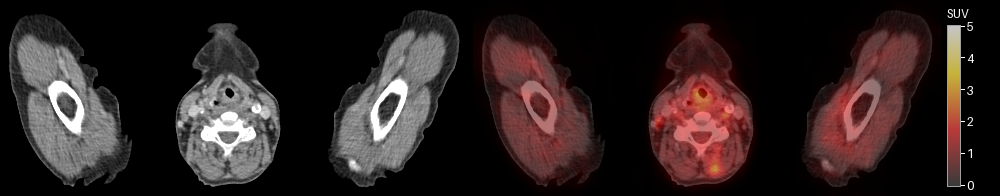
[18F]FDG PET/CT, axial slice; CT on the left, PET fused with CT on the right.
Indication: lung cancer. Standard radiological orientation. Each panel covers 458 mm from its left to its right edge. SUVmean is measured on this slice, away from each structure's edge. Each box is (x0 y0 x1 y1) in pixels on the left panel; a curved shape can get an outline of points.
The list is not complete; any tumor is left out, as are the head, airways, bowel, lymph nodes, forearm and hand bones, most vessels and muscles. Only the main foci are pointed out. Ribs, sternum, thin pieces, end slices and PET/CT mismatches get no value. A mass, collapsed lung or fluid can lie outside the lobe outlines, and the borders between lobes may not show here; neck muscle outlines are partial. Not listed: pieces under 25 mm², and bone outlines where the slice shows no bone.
The slice passes through the middle of the neck.
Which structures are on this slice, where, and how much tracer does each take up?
On this slice:
Left humerus: (370 80 406 141); mean SUV 0.7
Right humerus: (49 81 84 135); mean SUV 0.8
Left scapula: (349 161 358 170)
Cervical vertebrae (parts of two levels): (222 113 236 119) and outline 214,120 226,128 241,120 241,127 251,126 254,136 235,144 225,156 218,142 205,141 200,136 205,126 214,127; mean SUV 1.4